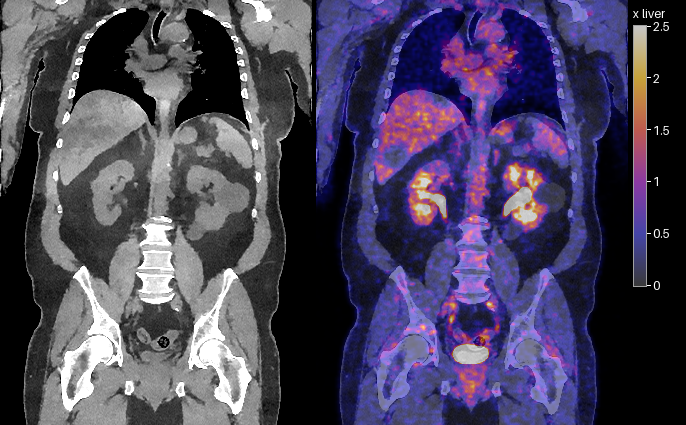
PET/CT with FDG, coronal reformat; left: CT; right: fused PET/CT.
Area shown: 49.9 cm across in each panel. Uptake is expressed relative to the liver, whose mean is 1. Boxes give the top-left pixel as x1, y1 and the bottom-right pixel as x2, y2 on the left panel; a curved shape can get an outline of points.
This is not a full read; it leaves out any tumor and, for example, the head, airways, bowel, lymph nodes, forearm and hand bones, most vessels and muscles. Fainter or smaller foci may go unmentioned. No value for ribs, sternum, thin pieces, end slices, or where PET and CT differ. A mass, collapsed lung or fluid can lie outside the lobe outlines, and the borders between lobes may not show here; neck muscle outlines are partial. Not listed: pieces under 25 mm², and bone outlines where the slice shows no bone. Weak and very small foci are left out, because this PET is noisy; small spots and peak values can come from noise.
The plane lies in the middle of the trunk.
Outlined structures:
Left adrenal gland: x1=178 y1=149 x2=185 y2=164
Right adrenal gland: x1=138 y1=129 x2=144 y2=144
Urinary bladder: x1=140 y1=350 x2=167 y2=361; peak above 2.5 times the liver's mean, the top of the scale
Left kidney: x1=186 y1=165 x2=237 y2=229; mean uptake 1.7 times the liver's
Right kidney: x1=91 y1=159 x2=132 y2=224; mean uptake 1.7 times the liver's
Liver: x1=58 y1=89 x2=146 y2=184; mean uptake on this slice 1.1 times the whole liver's mean
Left lower lobe: x1=175 y1=84 x2=248 y2=126; mean uptake 0.2 times the liver's
Right lower lobe: outline 95,76 111,77 119,80 137,79 143,93 153,97 153,121 149,120 147,112 131,95 105,88 104,86 96,86 84,91 73,104 77,80; mean uptake 0.3 times the liver's
Right middle lobe: x1=79 y1=64 x2=134 y2=79; mean uptake 0.3 times the liver's
Left upper lobe: x1=185 y1=9 x2=239 y2=90; mean uptake 0.4 times the liver's
Right upper lobe: x1=79 y1=9 x2=146 y2=70; mean uptake 0.4 times the liver's
Spleen: x1=208 y1=116 x2=251 y2=166 and x1=196 y1=145 x2=210 y2=155 and x1=202 y1=116 x2=206 y2=120; mean uptake 0.9 times the liver's
Stomach: x1=175 y1=125 x2=196 y2=143; mean uptake 0.9 times the liver's
Left atrium: x1=146 y1=70 x2=180 y2=99; mean uptake 1.1 times the liver's
Aorta: x1=154 y1=122 x2=170 y2=214 and x1=161 y1=24 x2=187 y2=40; mean uptake 1.1 times the liver's
Right iliac artery: x1=126 y1=302 x2=130 y2=310
Left iliac vein: x1=172 y1=292 x2=181 y2=309
Right iliac vein: x1=130 y1=296 x2=138 y2=314
Inferior vena cava: x1=141 y1=136 x2=143 y2=145
Portal and splenic vein: x1=210 y1=146 x2=213 y2=149
Pulmonary artery: x1=138 y1=54 x2=165 y2=68 and x1=169 y1=46 x2=185 y2=59; mean uptake 1.0 times the liver's
Left gluteus medius: x1=227 y1=281 x2=254 y2=351; mean uptake 0.4 times the liver's
Right gluteus medius: x1=51 y1=281 x2=81 y2=355; mean uptake 0.4 times the liver's
Left gluteus minimus: outline 224,304 226,306 227,325 240,349 238,353 222,333 218,323 218,312; mean uptake 0.6 times the liver's
Right gluteus minimus: outline 83,295 89,300 92,320 85,333 68,346 84,315; mean uptake 0.5 times the liver's
Left iliopsoas: x1=173 y1=234 x2=221 y2=318; mean uptake 0.4 times the liver's
Right iliopsoas: x1=90 y1=240 x2=138 y2=319; mean uptake 0.4 times the liver's
Left ilium and acetabulum: outline 229,267 235,272 237,278 231,282 218,310 217,326 223,335 223,340 210,341 196,351 206,365 205,368 195,364 190,368 188,360 194,335 194,324 215,303 222,289 224,271; mean uptake 0.5 times the liver's
Left inferior pubic (ischiopubic) ramus and ischium: x1=175 y1=381 x2=183 y2=395
Right ilium and acetabulum: outline 82,265 86,269 90,288 98,304 118,325 120,364 118,364 117,360 112,360 116,352 106,340 91,338 88,334 88,330 93,323 91,301 77,279 73,278 73,275; mean uptake 0.6 times the liver's
Right inferior pubic (ischiopubic) ramus: x1=124 y1=380 x2=132 y2=394
Sacrum: x1=142 y1=296 x2=169 y2=301
Left femur: x1=199 y1=339 x2=249 y2=413; mean uptake 0.4 times the liver's
Right femur: x1=60 y1=335 x2=112 y2=410; mean uptake 0.4 times the liver's
Right humerus: x1=0 y1=95 x2=5 y2=119
Left scapula: x1=243 y1=0 x2=271 y2=20; mean uptake 0.4 times the liver's
Right scapula: x1=55 y1=0 x2=66 y2=4
Vertebrae (parts of four levels): x1=161 y1=216 x2=168 y2=220 and x1=140 y1=222 x2=169 y2=244 and x1=138 y1=250 x2=173 y2=269 and x1=136 y1=272 x2=172 y2=291; mean uptake 0.8 times the liver's
Right ribs: x1=113 y1=9 x2=125 y2=14 and x1=96 y1=20 x2=104 y2=24 and x1=85 y1=32 x2=92 y2=38 and x1=77 y1=46 x2=84 y2=51 and x1=75 y1=59 x2=81 y2=64 and x1=72 y1=72 x2=78 y2=80 and x1=68 y1=89 x2=74 y2=98 and x1=62 y1=112 x2=68 y2=123 and x1=56 y1=139 x2=61 y2=148 and x1=53 y1=171 x2=56 y2=180 and x1=57 y1=206 x2=61 y2=213
Left ribs: x1=203 y1=10 x2=213 y2=15 and x1=220 y1=21 x2=229 y2=26 and x1=230 y1=36 x2=237 y2=41 and x1=235 y1=47 x2=241 y2=54 and x1=237 y1=60 x2=243 y2=66 and x1=240 y1=74 x2=246 y2=81 and x1=241 y1=89 x2=246 y2=98 and x1=246 y1=111 x2=250 y2=123 and x1=252 y1=139 x2=257 y2=149 and x1=256 y1=172 x2=260 y2=181 and x1=251 y1=209 x2=255 y2=216
On PET there is increased uptake at x1=188 y1=187 x2=220 y2=223, x1=193 y1=166 x2=203 y2=181 and x1=211 y1=170 x2=221 y2=188, in or next to the left kidney (highest among them: peak above 2.5 times the liver's mean, the top of the scale). Increased uptake in or close to the right kidney lies at x1=96 y1=177 x2=114 y2=186, x1=97 y1=204 x2=114 y2=215 and x1=100 y1=190 x2=129 y2=216; brightest of these: peak above 2.5 times the liver's mean, the top of the scale. The bladder's area of uptake on PET is larger than its outline on the CT.